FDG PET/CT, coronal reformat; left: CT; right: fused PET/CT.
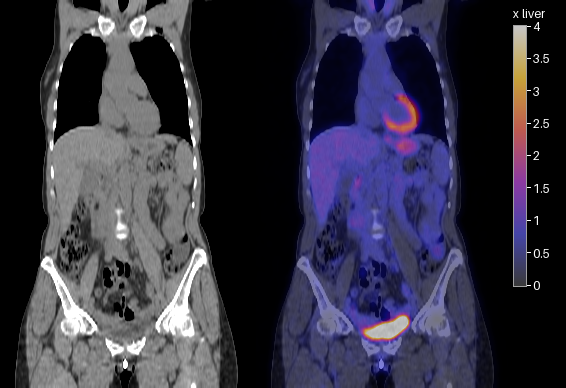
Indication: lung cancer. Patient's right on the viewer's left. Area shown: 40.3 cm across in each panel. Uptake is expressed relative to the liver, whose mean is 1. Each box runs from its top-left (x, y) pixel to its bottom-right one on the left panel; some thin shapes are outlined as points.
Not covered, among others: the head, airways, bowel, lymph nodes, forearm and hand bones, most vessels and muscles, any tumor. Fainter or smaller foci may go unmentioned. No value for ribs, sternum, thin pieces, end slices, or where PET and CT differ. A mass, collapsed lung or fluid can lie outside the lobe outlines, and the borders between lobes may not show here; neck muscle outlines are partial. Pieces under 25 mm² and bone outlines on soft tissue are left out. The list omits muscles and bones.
The plane lies in the middle of the trunk.
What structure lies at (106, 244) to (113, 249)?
Right iliac vein.
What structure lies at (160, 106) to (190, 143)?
Left lower lobe, mean uptake 0.2 times the liver's.
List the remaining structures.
Right lower lobe: (55, 116) to (96, 140); mean uptake 0.3 times the liver's
Left external iliac or femoral vein: (155, 304) to (159, 315)
Inferior vena cava: (103, 122) to (115, 134)
Left thyroid lobe: (125, 0) to (133, 15)
Left upper lobe: (130, 38) to (187, 121); mean uptake 0.2 times the liver's
Urinary bladder: (103, 316) to (152, 340); peak above 4 times the liver's mean, the top of the scale
Liver: (53, 128) to (124, 231); here 1.0 times the whole liver's mean
Left iliac vein: (113, 244) to (127, 259)
Portal and splenic vein: (91, 163) to (99, 168)
Right iliac artery: (105, 250) to (112, 262)
Left ventricle: (125, 103) to (156, 130); mean uptake 1.1 times the liver's
Right atrium: (97, 94) to (123, 127); mean uptake 0.7 times the liver's
Right external iliac artery: (89, 297) to (93, 303)
Pulmonary artery: (127, 75) to (146, 93); mean uptake 0.7 times the liver's
Right upper lobe: (59, 34) to (105, 87); mean uptake 0.2 times the liver's
Left external iliac artery: (154, 297) to (158, 306)
Myocardium: outline (138, 100) (150, 100) (151, 103) (156, 103) (158, 106) (161, 124) (159, 130) (155, 130) (154, 134) (138, 134) (137, 130) (130, 130) (127, 124) (127, 119) (129, 119) (136, 128) (141, 128) (142, 131) (149, 131) (150, 128) (155, 127) (157, 121) (155, 110) (152, 109) (151, 105) (145, 105) (144, 102) (138, 102); peak uptake 2.9 times the liver's mean
Aorta: (107, 50) to (133, 105) and (119, 163) to (131, 221); mean uptake 0.7 times the liver's
Stomach: (130, 138) to (165, 155); mean uptake 1.6 times the liver's
Right thyroid lobe: (111, 0) to (120, 15)
Gallbladder: (78, 172) to (94, 196); mean uptake 0.5 times the liver's
Right middle lobe: (57, 84) to (101, 118); mean uptake 0.2 times the liver's
Right external iliac or femoral vein: (89, 304) to (92, 312)
Spleen: (169, 138) to (192, 184); mean uptake 0.7 times the liver's
Left iliac artery: (128, 257) to (131, 265)
Pancreas: (136, 156) to (146, 174) and (103, 185) to (109, 193); mean uptake 0.7 times the liver's